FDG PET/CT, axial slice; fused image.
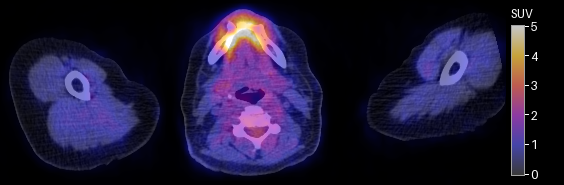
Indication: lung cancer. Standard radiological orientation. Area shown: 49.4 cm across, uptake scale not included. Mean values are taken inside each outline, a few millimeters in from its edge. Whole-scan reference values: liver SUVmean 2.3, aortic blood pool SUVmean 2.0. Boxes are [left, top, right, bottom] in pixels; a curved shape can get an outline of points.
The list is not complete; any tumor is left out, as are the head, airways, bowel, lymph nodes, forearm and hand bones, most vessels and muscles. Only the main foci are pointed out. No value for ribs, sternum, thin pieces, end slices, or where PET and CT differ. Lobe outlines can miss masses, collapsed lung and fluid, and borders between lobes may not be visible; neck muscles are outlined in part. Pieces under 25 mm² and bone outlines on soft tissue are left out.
Level of the middle cervical spine.
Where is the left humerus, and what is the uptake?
At [439, 51, 467, 85]; mean SUV 0.8.
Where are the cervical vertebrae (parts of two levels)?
At [246, 106, 262, 112] and outline 243,112 247,112 245,114 251,118 259,118 267,113 270,116 268,122 277,124 279,131 269,132 259,143 259,148 255,148 254,143 244,135 234,134 234,126 242,122 240,115.
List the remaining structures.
Right humerus: [65, 71, 89, 100]; mean SUV 0.8
There is a focus of increased uptake at the level of the middle of the neck, over 4 cm in front of the spine (peak above the display maximum of SUV 5), at [218, 15, 266, 57].